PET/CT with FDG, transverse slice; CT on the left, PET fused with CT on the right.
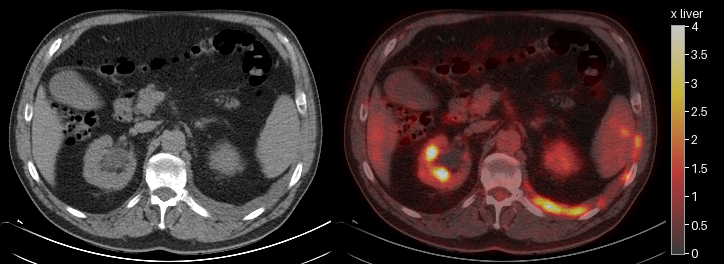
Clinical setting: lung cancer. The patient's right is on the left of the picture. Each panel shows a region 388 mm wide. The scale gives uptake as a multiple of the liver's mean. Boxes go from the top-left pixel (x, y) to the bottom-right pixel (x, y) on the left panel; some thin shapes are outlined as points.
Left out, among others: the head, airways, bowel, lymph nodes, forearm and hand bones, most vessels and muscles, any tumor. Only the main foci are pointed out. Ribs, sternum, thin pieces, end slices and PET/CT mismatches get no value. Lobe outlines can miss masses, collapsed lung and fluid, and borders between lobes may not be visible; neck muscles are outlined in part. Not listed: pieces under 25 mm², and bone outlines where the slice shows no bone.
Abdomen.
Structures:
- Left adrenal gland: (194, 118) to (214, 128)
- Gallbladder: (50, 70) to (99, 108); mean uptake 0.4 times the liver's
- Left kidney: (210, 143) to (242, 174)
- Right kidney: (83, 135) to (136, 188); mean uptake 1.7 times the liver's
- Liver: (32, 87) to (63, 183); here 0.9 times the whole liver's mean
- Pancreas: (136, 84) to (156, 115) and (224, 98) to (238, 108) and (215, 98) to (223, 102); mean uptake 0.7 times the liver's
- Spleen: (256, 96) to (299, 177); mean uptake 0.9 times the liver's
- Aorta: (161, 129) to (185, 152); mean uptake 0.9 times the liver's
- Inferior vena cava: (134, 120) to (155, 132)
- Portal and splenic vein: (155, 92) to (163, 101)
- Left deep back muscles: (167, 210) to (229, 239); mean uptake 0.4 times the liver's
- Right deep back muscles: (94, 208) to (157, 235); mean uptake 0.3 times the liver's
- Vertebrae (parts of two levels): (150, 153) to (179, 161) and outline (147, 171) (174, 176) (183, 172) (185, 175) (180, 198) (174, 205) (168, 205) (164, 209) (163, 227) (159, 225) (161, 208) (157, 203) (151, 202) (152, 197) (166, 202) (177, 194) (168, 186) (151, 189) (146, 181)
- Right ribs: (25, 105) to (31, 121) and (28, 162) to (38, 180) and (128, 196) to (139, 206) and (68, 208) to (85, 217)
- Left ribs: (298, 104) to (306, 113) and (290, 164) to (301, 186) and (182, 192) to (207, 215) and (243, 209) to (263, 220)
Increased uptake in or close to the right kidney lies at (90, 144) to (102, 161) and (97, 167) to (114, 181); highest among them: peak over 4 x liver, where the scale ends.
There is increased uptake at (199, 198) to (251, 215) (peak over 4 x liver, where the scale ends).